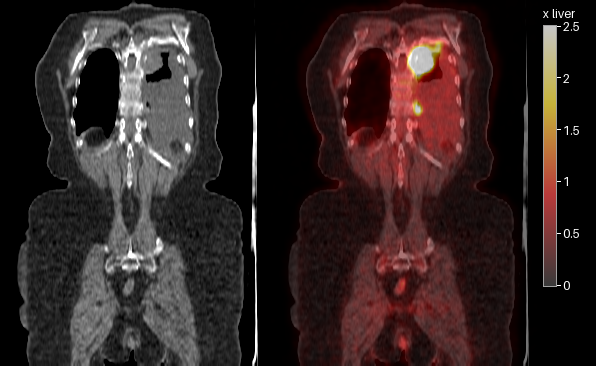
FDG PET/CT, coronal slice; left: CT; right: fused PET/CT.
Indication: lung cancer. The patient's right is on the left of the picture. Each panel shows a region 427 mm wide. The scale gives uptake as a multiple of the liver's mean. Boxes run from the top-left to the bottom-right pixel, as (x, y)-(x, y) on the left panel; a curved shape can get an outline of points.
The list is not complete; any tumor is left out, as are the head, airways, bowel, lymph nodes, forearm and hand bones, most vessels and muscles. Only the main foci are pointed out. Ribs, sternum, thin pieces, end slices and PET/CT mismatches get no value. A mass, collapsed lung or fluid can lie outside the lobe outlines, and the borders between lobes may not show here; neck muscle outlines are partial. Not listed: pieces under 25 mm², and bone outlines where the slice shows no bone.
The plane lies in the back part of the trunk.
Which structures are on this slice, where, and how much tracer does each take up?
The left lower lobe is at (147, 53)-(171, 80). Right lower lobe (73, 50)-(118, 134): mean uptake 0.2 times the liver's. Left deep back muscles, (133, 150)-(169, 252) and (134, 28)-(150, 43), mean uptake 0.4 times the liver's. Right deep back muscles (84, 147)-(125, 199) and (111, 219)-(127, 256) and (114, 31)-(128, 49): mean uptake 0.5 times the liver's. The left gluteus maximus is at (145, 247)-(196, 362), mean uptake 0.3 times the liver's. Right gluteus maximus, (71, 247)-(113, 362), mean uptake 0.4 times the liver's. Left ilium: (156, 238)-(162, 252). Sacrum (106, 247)-(155, 271): mean uptake 0.5 times the liver's. Left scapula: (175, 28)-(188, 52). The right scapula is at outline (92, 31) (95, 31) (93, 40) (82, 53) (80, 62) (73, 71) (76, 56) (80, 50) (83, 49) (85, 43) (84, 34) (91, 34). Vertebrae (parts of 10 levels) (129, 38)-(132, 46) and (122, 41)-(148, 55) and (122, 53)-(127, 71) and (132, 53)-(141, 74) and (122, 75)-(140, 87) and (120, 88)-(140, 102) and (120, 103)-(141, 115) and (120, 119)-(124, 134) and (136, 119)-(141, 130) and (117, 135)-(124, 146) and (136, 135)-(144, 146) and (127, 144)-(132, 159) and (127, 163)-(131, 177) and (127, 181)-(131, 187): mean uptake 0.9 times the liver's. Right ribs: (117, 53)-(121, 58) and (79, 63)-(85, 68) and (120, 69)-(122, 77) and (76, 78)-(78, 87) and (73, 97)-(75, 105) and (71, 119)-(74, 127) and (115, 119)-(119, 127) and (77, 141)-(80, 146). Left ribs at (150, 38)-(177, 43) and (142, 56)-(145, 62) and (178, 56)-(184, 65) and (184, 75)-(188, 87) and (186, 97)-(189, 105) and (189, 119)-(192, 127) and (142, 119)-(146, 127) and (186, 144)-(190, 152) and (149, 147)-(170, 168).
An area of increased uptake lies in the chest, left of the midline, next to the left lower lobe and a left rib, covering (136, 44)-(171, 80); peak above 2.5 times the liver's mean, the top of the scale. A focus of increased uptake lies in the chest, left of the midline, next to the spine, at (142, 100)-(151, 115); peak above 2.5 times the liver's mean, the top of the scale.